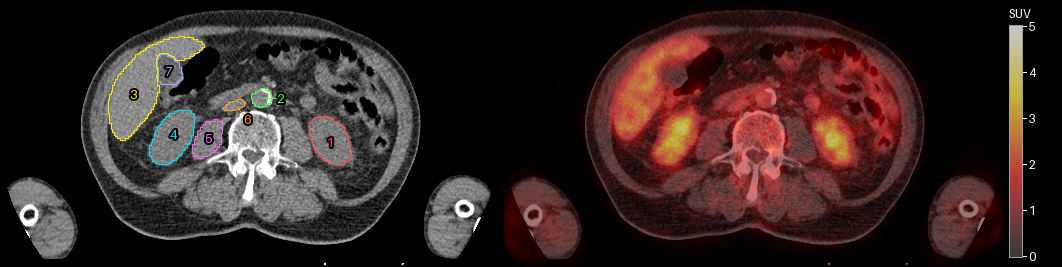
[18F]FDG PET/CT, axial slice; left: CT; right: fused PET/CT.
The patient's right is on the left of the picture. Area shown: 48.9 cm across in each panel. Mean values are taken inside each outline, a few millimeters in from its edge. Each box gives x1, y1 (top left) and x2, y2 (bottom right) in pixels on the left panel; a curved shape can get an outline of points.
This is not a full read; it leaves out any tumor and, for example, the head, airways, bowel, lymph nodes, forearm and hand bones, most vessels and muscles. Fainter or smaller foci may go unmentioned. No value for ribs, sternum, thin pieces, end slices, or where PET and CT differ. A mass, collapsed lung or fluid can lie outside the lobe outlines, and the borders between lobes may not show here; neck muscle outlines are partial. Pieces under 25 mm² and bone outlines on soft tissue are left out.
Abdominal level.
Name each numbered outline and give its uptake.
1: left kidney, mean SUV 2.7
2: aorta, mean SUV 1.8
3: liver, mean SUV 2.2
4: right kidney, mean SUV 2.9
5: right psoas muscle, mean SUV 0.9
6: IVC
7: gallbladder, mean SUV 1.0
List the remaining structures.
Left paraspinal muscles: x1=257 y1=173 x2=316 y2=218; mean SUV 0.7
Right paraspinal muscles: x1=186 y1=168 x2=244 y2=217; mean SUV 0.7
Left psoas muscle: x1=282 y1=117 x2=310 y2=161; mean SUV 0.6
Vertebrae (parts of two levels): x1=208 y1=111 x2=296 y2=178 and x1=257 y1=164 x2=268 y2=175 and x1=243 y1=164 x2=254 y2=200 and x1=237 y1=165 x2=245 y2=172; mean SUV 1.5
On PET there is increased uptake at x1=324 y1=136 x2=330 y2=142, in or next to the left kidney (SUV up to 4.2 here).